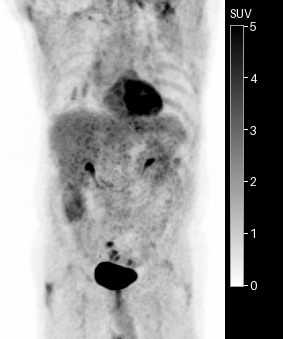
MIP of an FDG PET scan, seen from the front, shoulders to thighs, in inverted gray scale.
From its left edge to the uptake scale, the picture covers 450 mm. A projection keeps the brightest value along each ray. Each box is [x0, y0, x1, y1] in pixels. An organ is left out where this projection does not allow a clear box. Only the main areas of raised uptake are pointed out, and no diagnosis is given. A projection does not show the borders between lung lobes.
Heart, [89, 68, 166, 119], peak above SUV 5, the top of the scale. The liver is at [49, 106, 148, 191], projected value about SUV 2.7. Spleen, [147, 112, 188, 146], projected value about SUV 2.2. Left kidney, [141, 128, 176, 189], peak above SUV 5, the top of the scale. The right kidney is at [64, 130, 104, 192], peak above SUV 5, the top of the scale. Urinary bladder, [93, 260, 138, 291], peak above SUV 5, the top of the scale.
A focus of increased uptake lies in the lower neck or upper chest, left of the midline, at [160, 0, 174, 18]; peak above SUV 5, the top of the scale. A focus of increased uptake lies in the lower neck, left of the midline, at [137, 0, 143, 8]; peak SUV 4.1 in this picture.
Further increased uptake at [106, 241, 113, 246] and [115, 290, 120, 294] (highest among them: peak above SUV 5, the top of the scale) lies outside the named organs, though on this projection it may overlap them.